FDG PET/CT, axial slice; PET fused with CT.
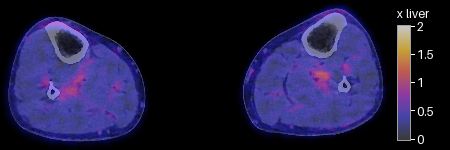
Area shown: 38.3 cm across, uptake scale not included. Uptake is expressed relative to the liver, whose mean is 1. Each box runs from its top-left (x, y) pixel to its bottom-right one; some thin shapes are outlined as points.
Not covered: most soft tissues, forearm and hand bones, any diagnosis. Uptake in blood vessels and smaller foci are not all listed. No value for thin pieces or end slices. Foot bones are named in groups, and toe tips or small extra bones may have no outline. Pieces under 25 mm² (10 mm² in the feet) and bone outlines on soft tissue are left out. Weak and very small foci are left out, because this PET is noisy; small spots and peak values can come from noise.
The slice passes through the lower legs.
| Structure | Location | Uptake |
|---|---|---|
| left fibula | (338, 76) to (350, 92) | - |
| right fibula | (47, 82) to (59, 98) | - |
| left tibia | (302, 12) to (346, 58) | about 0.1 x liver |
| right tibia | (46, 21) to (88, 63) | about 0.1 x liver |